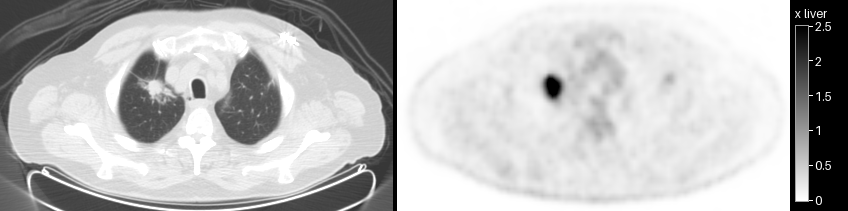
[18F]FDG PET/CT, transverse slice (lung window); left: CT; right: PET, darker meaning more uptake.
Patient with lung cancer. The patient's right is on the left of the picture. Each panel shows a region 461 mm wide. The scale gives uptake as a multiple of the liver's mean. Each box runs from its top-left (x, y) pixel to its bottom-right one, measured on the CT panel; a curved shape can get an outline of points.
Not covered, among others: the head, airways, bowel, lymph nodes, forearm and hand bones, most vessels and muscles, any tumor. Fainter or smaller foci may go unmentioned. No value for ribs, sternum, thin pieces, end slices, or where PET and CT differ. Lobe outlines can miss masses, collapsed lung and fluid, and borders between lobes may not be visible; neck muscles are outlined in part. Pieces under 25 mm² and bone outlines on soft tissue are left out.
Chest.
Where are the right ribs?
At (106, 69) to (123, 110) and (114, 134) to (137, 150) and (156, 148) to (163, 152).
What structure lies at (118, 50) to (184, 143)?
Right upper lobe, mean uptake 0.2 times the liver's.
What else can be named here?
Vertebrae (parts of two levels): (186, 109) to (212, 135) and outline (205, 138) (214, 144) (201, 155) (198, 162) (199, 172) (196, 174) (194, 157) (186, 146) (180, 144) (180, 141) (191, 139) (199, 145) and (181, 138) to (189, 140); mean uptake 0.7 times the liver's
Left ribs: (279, 75) to (293, 114) and (258, 137) to (281, 152)
Right scapula: outline (77, 123) (87, 126) (95, 143) (104, 151) (139, 160) (145, 166) (145, 172) (131, 166) (115, 164) (109, 177) (100, 177) (98, 173) (103, 162) (99, 155) (81, 136) (65, 131) (66, 126); mean uptake 0.3 times the liver's
Sternum: (175, 27) to (226, 51)
Left upper lobe: (214, 50) to (281, 145); mean uptake 0.2 times the liver's
Right deep back muscles: (164, 149) to (192, 172); mean uptake 0.3 times the liver's
Left deep back muscles: (202, 150) to (228, 171); mean uptake 0.3 times the liver's
Left scapula: outline (311, 130) (328, 133) (329, 136) (325, 140) (311, 143) (291, 162) (288, 167) (292, 177) (290, 181) (280, 181) (276, 167) (244, 172) (248, 166) (259, 166) (269, 160) (280, 160) (293, 154); mean uptake 0.2 times the liver's
Focal uptake in the right lung field, in or next to the right upper lobe, at (147, 75) to (164, 98): peak over 2.5 x liver, where the scale ends.